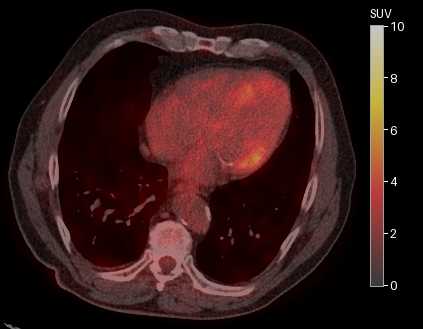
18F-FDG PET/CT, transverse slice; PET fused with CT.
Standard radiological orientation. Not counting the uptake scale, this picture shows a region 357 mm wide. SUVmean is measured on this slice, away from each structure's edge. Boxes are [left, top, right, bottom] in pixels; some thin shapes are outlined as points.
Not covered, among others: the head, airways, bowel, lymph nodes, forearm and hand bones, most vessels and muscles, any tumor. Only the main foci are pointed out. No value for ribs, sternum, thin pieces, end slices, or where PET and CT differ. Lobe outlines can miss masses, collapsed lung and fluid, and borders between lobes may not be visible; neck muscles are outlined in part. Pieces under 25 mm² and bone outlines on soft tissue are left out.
Thoracic level.
Anatomy and uptake:
- Left lower lobe: [197, 151, 311, 284]; SUVmean about 0.7
- Right lower lobe: [58, 111, 165, 267]; SUVmean about 0.9
- Right middle lobe: [66, 43, 162, 125]; SUVmean about 0.5
- Left upper lobe: [274, 71, 314, 155]; SUVmean about 0.6
- Myocardium: outline 269,77 280,80 290,93 291,112 287,124 265,161 250,172 232,175 224,166 243,162 256,154 280,119 284,109 280,88 267,85 249,96 206,141 201,128 231,97; SUVmean about 3.3
- Left atrium: [177, 143, 222, 181]; SUVmean about 2.2
- Right atrium: [146, 96, 197, 158]; SUVmean about 2.3
- Left ventricle: [206, 86, 283, 165]; SUVmean about 2.5
- Right ventricle: [174, 68, 270, 127]; SUVmean about 2.1
- Aorta: [174, 194, 211, 233]; SUVmean about 1.9
- Left deep back muscles: [166, 280, 213, 307]; SUVmean about 1.1
- Right deep back muscles: [115, 276, 154, 296]; SUVmean about 1.0
- Sternum: [189, 37, 219, 53]
- Vertebrae (parts of three levels): [151, 222, 191, 272] and [152, 270, 177, 282] and [157, 283, 163, 290]
- Right ribs: [60, 81, 76, 121] and [49, 155, 58, 188] and [58, 217, 71, 251] and outline 147,250 150,255 149,261 131,278 117,280 100,274 132,267 143,258
- Left ribs: [315, 95, 322, 152] and [301, 176, 316, 209] and [279, 228, 298, 258] and outline 189,256 193,267 205,280 223,287 245,287 249,291 218,294 199,289 184,266